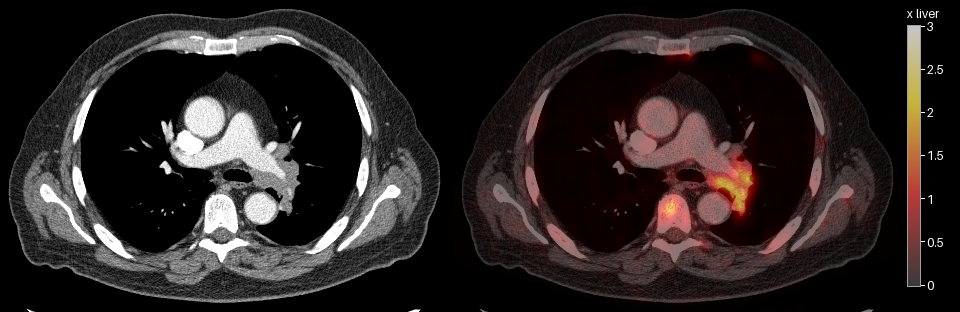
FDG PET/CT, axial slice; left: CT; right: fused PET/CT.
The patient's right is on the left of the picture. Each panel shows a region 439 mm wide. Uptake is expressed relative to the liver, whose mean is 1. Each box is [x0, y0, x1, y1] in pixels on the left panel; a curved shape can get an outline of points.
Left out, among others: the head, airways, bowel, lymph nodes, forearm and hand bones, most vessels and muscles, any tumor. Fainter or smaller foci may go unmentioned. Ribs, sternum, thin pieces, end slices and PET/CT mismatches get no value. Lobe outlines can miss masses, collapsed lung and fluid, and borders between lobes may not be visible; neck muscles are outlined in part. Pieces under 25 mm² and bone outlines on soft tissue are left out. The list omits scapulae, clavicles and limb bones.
Chest.
Left lower lobe, [257, 183, 345, 244], mean uptake 0.1 times the liver's. Right lower lobe [94, 180, 213, 251]: mean uptake 0.1 times the liver's. The left upper lobe is at [228, 45, 361, 196], mean uptake 0.1 times the liver's. Right upper lobe, [82, 51, 231, 196], mean uptake 0.1 times the liver's. Aorta, [185, 99, 222, 136] and [245, 192, 276, 224], mean uptake 0.4 times the liver's. Pulmonary artery, outline 236,111 250,115 256,141 268,154 293,166 288,181 278,176 265,178 239,156 204,167 192,167 180,161 185,155 195,154 219,139 229,115, mean uptake 0.4 times the liver's. Left deep back muscles, [228, 249, 271, 268], mean uptake 0.2 times the liver's. The right deep back muscles are at [174, 249, 216, 271], mean uptake 0.2 times the liver's. Sternum at [205, 39, 237, 54]. Vertebrae (parts of two levels) [203, 194, 238, 231] and [200, 239, 244, 255] and [219, 256, 224, 261]: mean uptake 1.1 times the liver's. Right ribs at outline 94,89 96,90 91,97 81,130 74,141 75,123 79,118 83,103 and [72, 166, 84, 202] and outline 97,223 118,240 122,250 130,256 128,258 112,250 102,241 94,228. Left ribs at [351, 85, 370, 133] and [357, 159, 367, 194] and outline 345,215 347,222 339,235 321,250 309,253 308,251 316,248 326,232.
Focal uptake in the chest, left of the midline, next to the left lower lobe and the pulmonary artery, at [261, 180, 294, 211]: peak uptake 2.1 times the liver's mean. A focus of increased uptake lies in the chest, left of the midline, next to the left upper lobe and the left lower lobe, at [293, 175, 299, 186]; peak uptake 1.7 times the liver's mean.